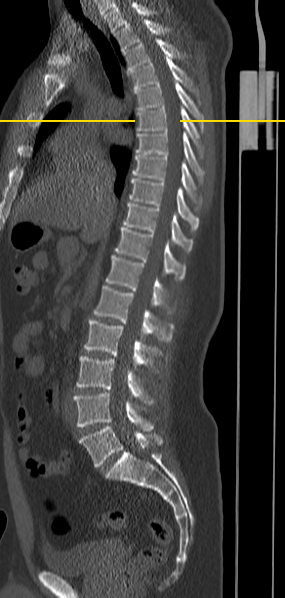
The yellow line on this side view shows where the following axial slice lies.
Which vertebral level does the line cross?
The line crosses the T6 vertebral body.
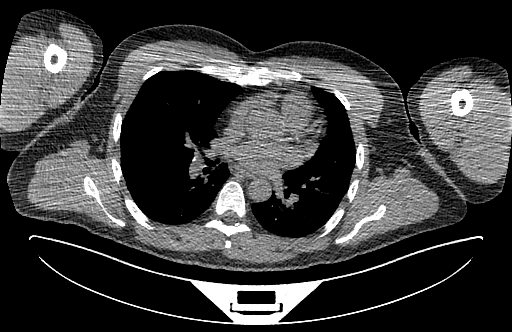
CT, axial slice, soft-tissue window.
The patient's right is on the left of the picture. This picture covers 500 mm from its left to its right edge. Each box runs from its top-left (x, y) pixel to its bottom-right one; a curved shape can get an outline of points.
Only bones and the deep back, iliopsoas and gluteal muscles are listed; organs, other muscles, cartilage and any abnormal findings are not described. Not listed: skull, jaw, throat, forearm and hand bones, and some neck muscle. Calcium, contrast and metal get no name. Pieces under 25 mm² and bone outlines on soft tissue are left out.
Part of T5: (226, 240) to (230, 247). T6 vertebra at (217, 182) to (243, 216) and (206, 220) to (248, 235). Left 3rd rib at (335, 91) to (350, 108). The left 4th rib is at (357, 145) to (364, 167). The left 5th rib is at (349, 180) to (357, 199). Left 6th rib: (320, 210) to (342, 236). Right 3rd rib at (144, 68) to (160, 79). Right 4th rib: (114, 114) to (120, 139). The right 5th rib is at (112, 160) to (120, 181). The right 6th rib is at (126, 200) to (151, 229). Sternum: (230, 67) to (265, 84). The left humerus is at (450, 90) to (473, 115). The right humerus is at (44, 44) to (66, 73). Left scapula at outline (382, 205) (384, 212) (378, 219) (365, 222) (352, 237) (337, 242) (338, 239) (350, 234) (360, 220) (373, 214). The right scapula is at outline (87, 177) (94, 183) (106, 211) (112, 217) (120, 220) (123, 225) (113, 221) (98, 202) (87, 193) (84, 187) (84, 180). The left deep back muscles are at (234, 234) to (268, 255). The right deep back muscles are at (186, 230) to (223, 247).